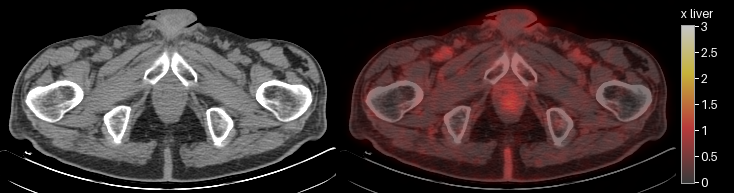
[18F]FDG PET/CT, axial slice; left: CT; right: fused PET/CT.
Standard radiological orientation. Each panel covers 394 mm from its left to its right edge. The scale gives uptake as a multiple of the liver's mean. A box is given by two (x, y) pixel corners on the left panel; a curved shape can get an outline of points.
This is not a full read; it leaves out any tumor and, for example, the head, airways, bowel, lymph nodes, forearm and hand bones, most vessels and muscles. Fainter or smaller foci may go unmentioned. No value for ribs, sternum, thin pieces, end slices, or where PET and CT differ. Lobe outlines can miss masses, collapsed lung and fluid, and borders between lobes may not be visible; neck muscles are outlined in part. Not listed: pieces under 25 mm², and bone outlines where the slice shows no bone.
Pelvic level.
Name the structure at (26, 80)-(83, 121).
Right femur, about 0.2 x liver.
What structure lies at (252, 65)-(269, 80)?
Left iliopsoas muscle.
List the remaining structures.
Right iliopsoas muscle: (66, 61)-(88, 80); about 0.2 x liver
Left femur: (256, 80)-(311, 121); about 0.1 x liver
Left gluteus maximus: (182, 127)-(296, 166); about 0.3 x liver
Right pubis: (144, 53)-(168, 84); about 0.4 x liver
Right ischium: (104, 106)-(129, 143); about 0.2 x liver
Left ischium: (207, 107)-(232, 146); about 0.3 x liver
Right gluteus maximus: (37, 123)-(150, 163); about 0.3 x liver
Left pubis: (171, 52)-(196, 87); about 0.4 x liver